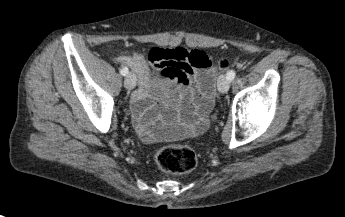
CT, axial slice, soft-tissue window.
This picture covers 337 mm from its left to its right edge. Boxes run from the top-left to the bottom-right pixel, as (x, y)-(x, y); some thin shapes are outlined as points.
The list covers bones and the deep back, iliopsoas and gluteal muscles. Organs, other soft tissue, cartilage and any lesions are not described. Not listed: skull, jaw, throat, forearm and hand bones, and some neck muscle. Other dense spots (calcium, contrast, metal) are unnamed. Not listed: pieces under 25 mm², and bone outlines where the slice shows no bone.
The slice passes through the pelvis.
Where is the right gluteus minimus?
Outline (57, 46) (61, 47) (68, 82) (84, 107) (88, 123) (74, 114) (57, 88) (52, 68) (52, 53).
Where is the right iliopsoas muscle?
At (77, 46)-(119, 92).
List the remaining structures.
Left iliac bone and acetabulum: (229, 69)-(279, 148)
Left iliopsoas muscle: outline (270, 53) (277, 57) (278, 63) (266, 68) (256, 82) (241, 88) (234, 86) (237, 78)
Right iliac bone: outline (65, 33) (70, 35) (88, 76) (112, 98) (112, 113) (106, 131) (101, 131) (92, 122) (74, 88) (62, 39)
Right gluteus medius: (29, 52)-(71, 125)
Left gluteus maximus: outline (314, 126) (321, 130) (321, 139) (315, 151) (304, 159) (266, 169) (213, 193) (200, 189) (203, 181) (217, 170) (290, 146) (304, 138)
Right gluteus maximus: outline (36, 120) (53, 124) (69, 140) (110, 158) (138, 189) (123, 191) (95, 174) (40, 156) (29, 143)
Coccyx or lowest sacrum: (152, 181)-(191, 194) and (137, 181)-(148, 188)
Left gluteus minimus: (266, 69)-(295, 136)
Left gluteus medius: (285, 72)-(318, 140)